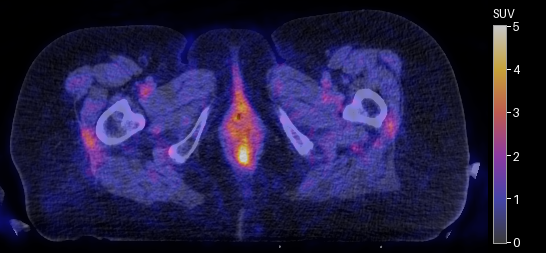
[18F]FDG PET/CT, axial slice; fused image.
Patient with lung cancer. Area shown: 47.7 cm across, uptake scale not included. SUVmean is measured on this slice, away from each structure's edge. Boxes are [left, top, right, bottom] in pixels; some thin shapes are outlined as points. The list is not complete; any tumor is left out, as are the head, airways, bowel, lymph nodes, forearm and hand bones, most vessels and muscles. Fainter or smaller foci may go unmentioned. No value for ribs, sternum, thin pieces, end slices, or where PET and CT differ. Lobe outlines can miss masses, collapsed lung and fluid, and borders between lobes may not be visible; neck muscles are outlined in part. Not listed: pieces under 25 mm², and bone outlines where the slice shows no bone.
The slice passes through the pelvis.
| Structure | Location | Uptake |
|---|---|---|
| left gluteus maximus | [294, 140, 391, 200] | SUVmean 0.8 |
| right gluteus maximus | [94, 157, 199, 203] | SUVmean 0.9 |
| left inferior pubic (ischiopubic) ramus and ischium | outline 280,107 296,130 313,144 308,154 298,153 286,134 278,116 | SUVmean 1.1 |
| right inferior pubic (ischiopubic) ramus and ischium | outline 206,107 207,117 196,146 184,162 175,162 169,156 169,149 191,133 | SUVmean 0.8 |
| left femur | [343, 88, 386, 127] | SUVmean 0.8 |
| right femur | [96, 99, 144, 145] | SUVmean 0.9 |
Further areas of uptake in the abdomen or pelvis: [240, 149, 246, 161]; peak above SUV 5, the top of the scale.